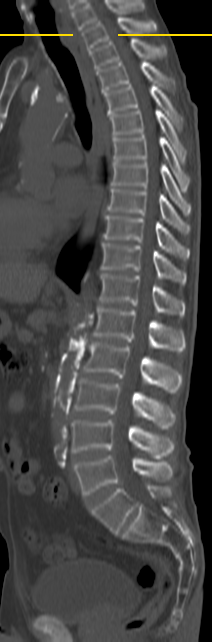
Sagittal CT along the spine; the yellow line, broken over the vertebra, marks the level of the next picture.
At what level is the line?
Level: T2.
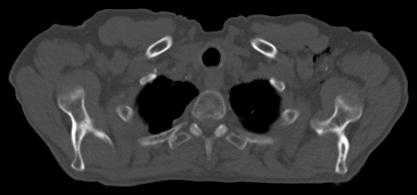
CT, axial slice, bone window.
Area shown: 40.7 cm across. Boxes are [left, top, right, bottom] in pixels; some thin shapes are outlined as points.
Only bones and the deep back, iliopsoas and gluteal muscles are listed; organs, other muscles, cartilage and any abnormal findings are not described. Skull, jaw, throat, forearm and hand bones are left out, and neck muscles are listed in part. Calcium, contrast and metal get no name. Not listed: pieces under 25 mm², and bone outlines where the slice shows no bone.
| Structure | Location |
|---|---|
| T2 | [192, 90, 224, 118] and [205, 139, 212, 158] |
| part of T3 | [168, 132, 191, 148] and [225, 133, 244, 148] and [190, 124, 201, 134] and [215, 124, 226, 134] |
| left rib 1 | [270, 78, 284, 91] |
| left rib 2 | [281, 109, 298, 125] |
| left rib 3 | [244, 135, 272, 143] |
| right rib 1 | [139, 73, 155, 84] |
| right rib 2 | [118, 105, 132, 121] |
| right rib 3 | outline 181,124 183,124 167,140 152,143 151,145 142,145 139,141 139,139 158,135 |
| left clavicle | [250, 37, 277, 58] |
| right clavicle | [145, 35, 172, 58] |
| left scapula | [311, 94, 362, 173] |
| right scapula | outline 70,85 82,87 87,112 108,138 104,141 91,135 84,137 80,146 84,163 82,170 71,165 74,159 72,123 57,100 60,90 |
| left paraspinal muscles | [215, 141, 243, 163] |
| right paraspinal muscles | [170, 139, 203, 165] |